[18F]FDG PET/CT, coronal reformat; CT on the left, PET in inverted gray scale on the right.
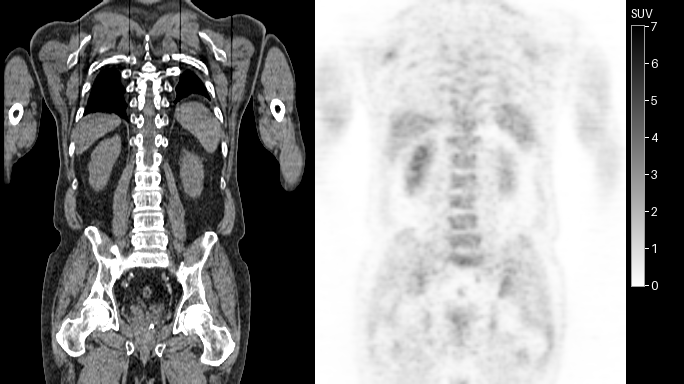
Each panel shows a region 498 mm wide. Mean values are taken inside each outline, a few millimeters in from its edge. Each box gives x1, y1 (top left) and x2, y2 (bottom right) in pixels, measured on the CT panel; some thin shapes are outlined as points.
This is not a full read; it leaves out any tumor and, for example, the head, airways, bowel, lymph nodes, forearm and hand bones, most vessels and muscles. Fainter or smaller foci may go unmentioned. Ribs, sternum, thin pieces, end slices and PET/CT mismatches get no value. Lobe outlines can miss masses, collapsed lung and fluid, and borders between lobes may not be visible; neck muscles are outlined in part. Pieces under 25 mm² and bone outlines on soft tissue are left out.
The plane lies in the back part of the trunk.
| Structure | Location | Uptake |
|---|---|---|
| left kidney | x1=180 y1=150 x2=203 y2=198 | mean SUV 1.7, similar to the liver |
| right kidney | x1=88 y1=135 x2=120 y2=190 | mean SUV 2.4, above the liver |
| liver | x1=75 y1=114 x2=120 y2=154 | mean SUV 1.9 |
| lower lobe of the left lung | x1=174 y1=69 x2=207 y2=102 | mean SUV 1.1, below the liver |
| lower lobe of the right lung | x1=84 y1=66 x2=127 y2=119 | mean SUV 0.7, well below the liver |
| spleen | x1=175 y1=101 x2=220 y2=153 | mean SUV 1.9, similar to the liver |
| left paraspinal muscles | x1=150 y1=34 x2=173 y2=59 | mean SUV 0.9 |
| right paraspinal muscles | x1=122 y1=32 x2=143 y2=59 | mean SUV 0.9 |
| left gluteus maximus | x1=211 y1=377 x2=219 y2=383 | - |
| left gluteus medius | x1=211 y1=244 x2=234 y2=321 | mean SUV 0.9 |
| right gluteus medius | x1=54 y1=236 x2=88 y2=319 | mean SUV 0.9 |
| left gluteus minimus | outline 203,273 209,273 210,275 215,301 223,318 222,323 217,321 213,311 208,306 202,282 | mean SUV 1.1 |
| right gluteus minimus | outline 92,266 95,270 94,278 85,301 70,316 67,316 68,311 79,297 87,272 | mean SUV 0.9 |
| left psoas muscle | x1=164 y1=163 x2=184 y2=243 | mean SUV 0.7 |
| left iliopsoas muscle | x1=185 y1=244 x2=197 y2=263 | - |
| right psoas muscle | x1=112 y1=159 x2=132 y2=237 | mean SUV 0.8 |
| right iliopsoas muscle | x1=100 y1=234 x2=111 y2=256 | - |
| left iliac bone and acetabulum | outline 208,230 212,230 217,236 200,272 204,299 209,310 207,312 192,312 183,320 186,332 173,332 178,307 184,293 180,273 184,268 191,268 203,256 205,250 203,240 | mean SUV 1.3 |
| left ischiopubic ramus | x1=155 y1=343 x2=165 y2=357 | - |
| right iliac bone and acetabulum | x1=84 y1=225 x2=118 y2=329 | mean SUV 1.3 |
| right ischiopubic ramus | x1=126 y1=341 x2=133 y2=355 | - |
| right iliac bone | x1=112 y1=247 x2=114 y2=252 | - |
| sacrum | x1=117 y1=251 x2=167 y2=272 | mean SUV 2.5 |
| left femur | x1=184 y1=309 x2=234 y2=366 | mean SUV 0.5 |
| right femur | x1=56 y1=303 x2=108 y2=357 | mean SUV 0.6 |
| left humerus | x1=270 y1=97 x2=284 y2=121 | mean SUV 0.6 |
| right humerus | x1=9 y1=103 x2=22 y2=125 | mean SUV 1.3 |
| left scapula | outline 200,32 204,32 206,34 214,47 224,52 223,61 221,59 216,59 211,43 203,38 200,35 | mean SUV 1.4 |
| right scapula | outline 86,36 89,38 83,43 77,52 74,65 68,65 67,60 71,52 78,50 82,39 | mean SUV 1.8 |
| vertebrae (parts of 13 levels) | x1=145 y1=45 x2=147 y2=50 and x1=145 y1=52 x2=151 y2=59 and x1=161 y1=54 x2=168 y2=61 and x1=129 y1=56 x2=135 y2=65 and x1=141 y1=62 x2=155 y2=70 and x1=133 y1=71 x2=166 y2=85 and x1=136 y1=84 x2=144 y2=95 and x1=153 y1=84 x2=160 y2=95 and x1=138 y1=96 x2=144 y2=110 and x1=154 y1=96 x2=158 y2=110 and x1=137 y1=116 x2=143 y2=128 and x1=155 y1=116 x2=160 y2=128 and x1=136 y1=135 x2=143 y2=149 and x1=154 y1=135 x2=160 y2=151 and x1=136 y1=152 x2=160 y2=169 and x1=134 y1=172 x2=160 y2=188 and x1=133 y1=191 x2=160 y2=211 and x1=131 y1=212 x2=163 y2=231 and x1=131 y1=232 x2=166 y2=248 | mean SUV 2.2 |
| right ribs | x1=98 y1=47 x2=107 y2=53 and outline 118,54 125,56 127,61 119,61 118,63 107,61 95,68 88,76 88,69 92,64 108,60 and x1=122 y1=69 x2=130 y2=78 and x1=127 y1=82 x2=133 y2=91 and x1=82 y1=84 x2=88 y2=96 and x1=130 y1=97 x2=136 y2=106 and x1=75 y1=109 x2=81 y2=121 and x1=131 y1=114 x2=136 y2=123 and x1=130 y1=139 x2=134 y2=145 and x1=68 y1=142 x2=72 y2=156 and x1=72 y1=180 x2=76 y2=188 | - |
| left ribs | outline 173,54 182,54 183,56 193,58 196,62 201,62 206,67 207,74 191,63 173,59 and x1=166 y1=67 x2=179 y2=74 and x1=207 y1=82 x2=214 y2=96 and x1=164 y1=82 x2=170 y2=91 and x1=161 y1=97 x2=168 y2=106 and x1=215 y1=109 x2=222 y2=123 and x1=161 y1=114 x2=167 y2=125 and x1=162 y1=137 x2=166 y2=145 and x1=222 y1=142 x2=226 y2=154 and x1=221 y1=178 x2=224 y2=188 | - |